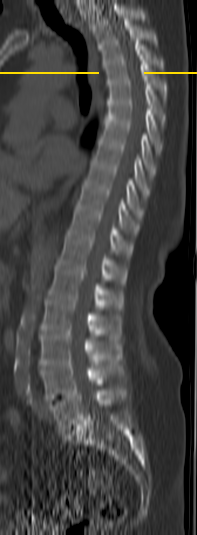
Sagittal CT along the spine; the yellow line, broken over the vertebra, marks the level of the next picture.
The line runs through the body of T4.
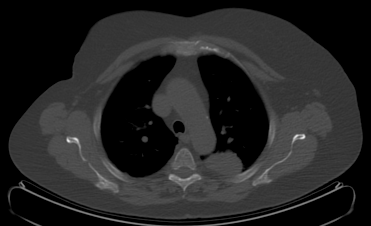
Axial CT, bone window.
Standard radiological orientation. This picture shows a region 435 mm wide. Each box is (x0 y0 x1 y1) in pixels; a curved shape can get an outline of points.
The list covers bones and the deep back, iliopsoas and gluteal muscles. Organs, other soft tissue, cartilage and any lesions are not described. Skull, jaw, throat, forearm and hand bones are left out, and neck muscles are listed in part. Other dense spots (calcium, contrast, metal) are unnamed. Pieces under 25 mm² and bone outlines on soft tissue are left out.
[{"structure": "T4 vertebra", "location": "(172 148 195 169) and (168 174 201 189)"}, {"structure": "left 3rd rib", "location": "(268 121 274 145)"}, {"structure": "left 4th rib", "location": "(231 166 256 182)"}, {"structure": "right 3rd rib", "location": "(94 111 99 137)"}, {"structure": "right 4th rib", "location": "(103 160 126 181)"}, {"structure": "sternum", "location": "(173 41 197 55)"}, {"structure": "left scapula", "location": "outline 295,134 304,134 305,136 302,139 295,140 289,155 270,169 269,176 272,179 268,182 253,184 255,177 288,154"}, {"structure": "right scapula", "location": "outline 70,136 78,138 83,156 100,174 117,184 117,191 108,187 98,187 95,184 96,173 82,158 79,147 74,142 66,140"}, {"structure": "left deep back muscles", "location": "(189 182 214 196)"}, {"structure": "right deep back muscles", "location": "(152 182 179 196)"}]